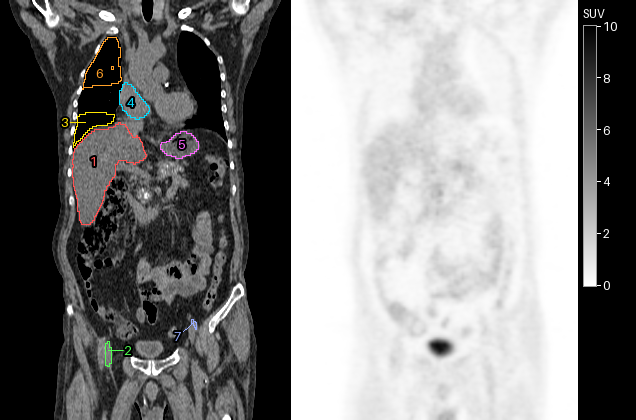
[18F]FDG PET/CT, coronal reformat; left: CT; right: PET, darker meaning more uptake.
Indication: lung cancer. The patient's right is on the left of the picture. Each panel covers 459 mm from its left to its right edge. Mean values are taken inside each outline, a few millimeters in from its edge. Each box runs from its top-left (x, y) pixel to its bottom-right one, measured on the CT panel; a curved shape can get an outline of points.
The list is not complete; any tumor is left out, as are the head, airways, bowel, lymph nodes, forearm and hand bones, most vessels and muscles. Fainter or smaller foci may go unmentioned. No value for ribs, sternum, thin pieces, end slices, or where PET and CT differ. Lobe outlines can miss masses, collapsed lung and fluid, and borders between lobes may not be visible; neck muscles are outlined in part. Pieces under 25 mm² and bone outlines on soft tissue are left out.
The plane lies in the middle of the trunk.
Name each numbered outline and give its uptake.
1: liver, mean SUV 1.8
2: right external iliac or femoral vein
3: lower lobe of the right lung, mean SUV 0.6
4: right atrium, mean SUV 1.7
5: stomach with its contents, mean SUV 0.9
6: upper lobe of the right lung, mean SUV 0.4
7: left external iliac artery
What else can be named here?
Bladder: (135, 339) to (162, 357); SUV up to 9.6 here
Lower lobe of the left lung: (185, 114) to (226, 140); mean SUV 0.2
Middle lobe of the right lung: (77, 82) to (121, 113); mean SUV 0.4
Upper lobe of the left lung: (178, 32) to (220, 115); mean SUV 0.3
Pancreas: (158, 159) to (184, 177) and (138, 187) to (147, 201) and (140, 176) to (146, 185); mean SUV 2.3
Left lobe of the thyroid: (152, 0) to (163, 20); mean SUV 1.1
Right lobe of the thyroid: (132, 0) to (140, 14); mean SUV 0.8
Heart muscle: outline (171, 90) (181, 90) (188, 94) (193, 101) (191, 115) (179, 125) (165, 125) (157, 115) (157, 111) (164, 118) (172, 120) (181, 116) (186, 110) (185, 99) (168, 93); mean SUV 1.1
Left atrium: (155, 99) to (162, 108)
Left ventricle: (154, 94) to (185, 119); mean SUV 1.6
Aorta: (129, 41) to (165, 98); mean SUV 1.6
Right external iliac or femoral artery: (97, 336) to (104, 368)
Left external iliac or femoral vein: (188, 322) to (194, 340)
IVC: (126, 116) to (142, 136); mean SUV 1.3
Portal or splenic vein: (116, 161) to (148, 177); mean SUV 1.4
Pulmonary artery: (152, 64) to (167, 80); mean SUV 1.7
Left gluteus medius: (234, 309) to (246, 340); mean SUV 1.0
Left gluteus minimus: (222, 306) to (238, 342); mean SUV 0.8
Left iliopsoas muscle: outline (227, 296) (226, 303) (208, 322) (208, 331) (218, 352) (217, 365) (213, 370) (210, 370) (207, 365) (207, 354) (197, 342) (197, 328) (202, 319) (220, 306); mean SUV 0.9
Right iliopsoas muscle: (80, 321) to (92, 346)
Left iliac bone: outline (238, 281) (243, 287) (242, 295) (231, 304) (226, 314) (215, 324) (212, 333) (210, 333) (209, 322) (227, 303) (232, 289); mean SUV 0.9
Left pubis: (152, 349) to (179, 376); mean SUV 1.2
Right pubis: (130, 356) to (150, 374); mean SUV 1.2
Right iliac bone: (66, 304) to (73, 314)
Left clavicle: (179, 7) to (190, 18)
Right clavicle: (99, 11) to (114, 21); mean SUV 1.9
Left femur: (222, 414) to (229, 419)
Left humerus: (232, 0) to (248, 12); mean SUV 0.4
Right humerus: (32, 0) to (57, 25); mean SUV 0.4
Right ribs: (106, 28) to (117, 33) and (94, 45) to (98, 53) and (80, 69) to (84, 76) and (77, 86) to (80, 93) and (74, 99) to (76, 106) and (73, 112) to (76, 119) and (71, 126) to (74, 134) and (69, 144) to (71, 153) and (67, 167) to (70, 175) and (69, 195) to (73, 203)
Left ribs: (182, 26) to (192, 31) and (204, 37) to (209, 44) and (218, 56) to (221, 63) and (220, 73) to (224, 80) and (221, 90) to (224, 96) and (222, 105) to (224, 111) and (224, 120) to (226, 128) and (227, 139) to (231, 147) and (230, 161) to (233, 168) and (232, 186) to (234, 194)